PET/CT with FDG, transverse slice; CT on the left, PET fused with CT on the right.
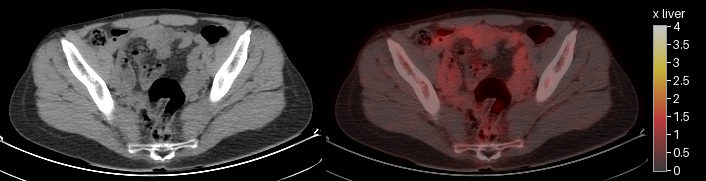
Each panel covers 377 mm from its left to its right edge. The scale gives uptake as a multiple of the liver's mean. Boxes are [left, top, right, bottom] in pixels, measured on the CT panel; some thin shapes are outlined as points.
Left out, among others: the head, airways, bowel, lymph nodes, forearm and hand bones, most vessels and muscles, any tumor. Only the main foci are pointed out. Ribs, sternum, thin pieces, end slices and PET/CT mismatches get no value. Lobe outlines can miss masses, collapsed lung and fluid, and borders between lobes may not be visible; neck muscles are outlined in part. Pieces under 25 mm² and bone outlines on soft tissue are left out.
The slice passes through the pelvis.
| Structure | Location | Uptake |
|---|---|---|
| left iliac artery | [199, 62, 204, 67] | - |
| right iliac artery | [113, 65, 118, 73] | - |
| left iliac vein | [198, 66, 207, 81] | - |
| right iliac vein | [110, 75, 119, 87] | - |
| left gluteus maximus | [200, 92, 283, 149] | mean uptake 0.2 times the liver's |
| right gluteus maximus | outline 40,99 62,102 93,117 119,137 127,153 120,154 91,137 52,124 38,109 | mean uptake 0.2 times the liver's |
| left gluteus medius | [230, 37, 280, 101] | mean uptake 0.2 times the liver's |
| right gluteus medius | outline 42,50 48,52 50,63 57,75 70,89 91,104 95,112 68,100 51,100 39,94 35,61 | mean uptake 0.2 times the liver's |
| left gluteus minimus | outline 257,34 264,37 259,60 248,76 235,85 234,81 248,58 251,38 | mean uptake 0.2 times the liver's |
| right gluteus minimus | outline 55,43 69,69 86,88 87,95 72,87 57,69 51,53 51,46 | mean uptake 0.3 times the liver's |
| left iliopsoas | [200, 24, 243, 71] | mean uptake 0.2 times the liver's |
| right iliopsoas | [68, 35, 112, 80] | mean uptake 0.3 times the liver's |
| left ilium | outline 247,31 250,33 245,61 227,91 213,100 211,92 214,79 | mean uptake 0.4 times the liver's |
| right ilium | outline 63,39 75,48 104,83 112,101 109,115 100,109 85,84 71,70 62,46 | mean uptake 0.5 times the liver's |
| sacrum | [128, 140, 196, 159] | - |